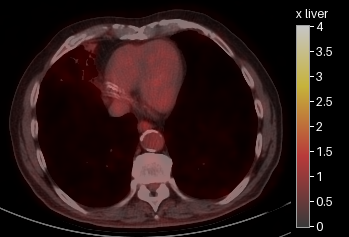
[18F]FDG PET/CT, axial slice; fused image.
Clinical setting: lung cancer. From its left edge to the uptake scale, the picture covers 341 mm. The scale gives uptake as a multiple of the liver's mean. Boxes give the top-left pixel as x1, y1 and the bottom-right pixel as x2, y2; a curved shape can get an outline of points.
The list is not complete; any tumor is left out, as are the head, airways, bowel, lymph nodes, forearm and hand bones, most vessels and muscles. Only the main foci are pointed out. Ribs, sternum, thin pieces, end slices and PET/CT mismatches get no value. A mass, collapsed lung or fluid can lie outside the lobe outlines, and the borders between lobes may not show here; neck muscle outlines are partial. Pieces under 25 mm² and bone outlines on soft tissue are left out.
Chest.
[{"structure": "left lower lobe", "location": "x1=164 y1=65 x2=256 y2=197", "uptake": "mean uptake 0.2 times the liver's"}, {"structure": "right lower lobe", "location": "x1=38 y1=83 x2=137 y2=206", "uptake": "mean uptake 0.2 times the liver's"}, {"structure": "right middle lobe", "location": "x1=36 y1=47 x2=96 y2=111", "uptake": "mean uptake 0.4 times the liver's"}, {"structure": "left upper lobe", "location": "x1=172 y1=32 x2=234 y2=97", "uptake": "mean uptake 0.1 times the liver's"}, {"structure": "myocardium", "location": "outline 156,40 173,44 179,51 183,66 179,95 174,105 166,111 157,110 144,102 136,86 142,56 150,43", "uptake": "mean uptake 0.6 times the liver's"}, {"structure": "right atrium", "location": "x1=104 y1=83 x2=131 y2=104", "uptake": "mean uptake 0.8 times the liver's"}, {"structure": "left ventricle", "location": "x1=147 y1=45 x2=176 y2=105", "uptake": "mean uptake 0.8 times the liver's"}, {"structure": "right ventricle", "location": "x1=107 y1=43 x2=149 y2=89", "uptake": "mean uptake 0.7 times the liver's"}, {"structure": "aorta", "location": "x1=140 y1=130 x2=163 y2=150", "uptake": "mean uptake 0.8 times the liver's"}, {"structure": "inferior vena cava", "location": "x1=108 y1=102 x2=128 y2=115"}, {"structure": "left deep back muscles", "location": "x1=160 y1=201 x2=198 y2=217", "uptake": "mean uptake 0.3 times the liver's"}, {"structure": "right deep back muscles", "location": "x1=117 y1=202 x2=151 y2=219", "uptake": "mean uptake 0.3 times the liver's"}, {"structure": "sternum", "location": "x1=127 y1=26 x2=149 y2=38"}, {"structure": "vertebrae (parts of two levels)", "location": "x1=133 y1=154 x2=167 y2=172 and x1=134 y1=168 x2=169 y2=183 and x1=144 y1=177 x2=153 y2=180 and x1=157 y1=184 x2=167 y2=192 and x1=138 y1=186 x2=148 y2=194 and x1=138 y1=192 x2=168 y2=210"}, {"structure": "right ribs", "location": "x1=51 y1=40 x2=72 y2=63 and x1=31 y1=84 x2=38 y2=106 and x1=31 y1=120 x2=37 y2=137 and x1=37 y1=151 x2=45 y2=171 and x1=116 y1=181 x2=136 y2=206 and x1=55 y1=188 x2=85 y2=213"}, {"structure": "left ribs", "location": "x1=212 y1=34 x2=233 y2=56 and x1=242 y1=69 x2=253 y2=87 and x1=255 y1=100 x2=262 y2=118 and x1=255 y1=134 x2=261 y2=157 and x1=218 y1=178 x2=248 y2=204 and x1=169 y1=179 x2=187 y2=199"}]